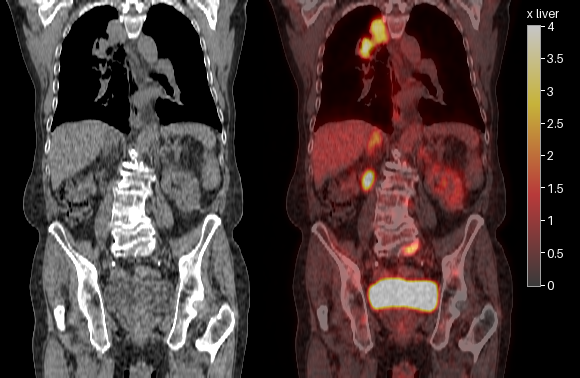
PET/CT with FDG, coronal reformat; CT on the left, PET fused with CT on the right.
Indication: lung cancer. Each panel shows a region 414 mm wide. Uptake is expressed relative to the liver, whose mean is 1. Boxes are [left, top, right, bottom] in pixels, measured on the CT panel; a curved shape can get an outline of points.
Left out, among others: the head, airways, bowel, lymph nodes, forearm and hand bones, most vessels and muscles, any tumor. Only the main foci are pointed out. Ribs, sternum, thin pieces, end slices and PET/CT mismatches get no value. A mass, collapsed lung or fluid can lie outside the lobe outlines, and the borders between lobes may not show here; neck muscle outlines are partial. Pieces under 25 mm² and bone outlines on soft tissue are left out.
The plane lies in the middle of the trunk.
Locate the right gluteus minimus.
At [64, 253, 77, 302].
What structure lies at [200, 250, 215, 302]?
Left gluteus minimus.
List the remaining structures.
Right kidney: [82, 175, 94, 193]
Sacrum: [134, 241, 154, 255] and [116, 253, 124, 255]
Left psoas muscle: [153, 187, 171, 227]; about 0.3 x liver
Upper lobe of the left lung: [144, 6, 208, 90]; about 0.2 x liver
Right adrenal: [115, 141, 117, 146]
Left femur: [196, 306, 234, 361] and [194, 300, 204, 311]; about 0.2 x liver
Right humerus: [32, 0, 48, 5]
Left atrium: [137, 97, 144, 102]
Right gluteus medius: [43, 237, 66, 305]; about 0.4 x liver
Liver: [49, 122, 117, 190]; here 1.1 times the whole liver's mean outside the focus
Left gluteus medius: [211, 228, 234, 302]; about 0.3 x liver
Right iliac bone, acetabulum and ischium: outline 54,222 57,225 61,225 69,246 79,256 88,259 91,265 94,266 109,344 108,349 105,349 104,352 92,346 88,322 78,302 79,281 76,266 73,259 58,243 54,234 48,230; about 0.6 x liver
Aorta: [135, 122, 157, 152] and [138, 34, 157, 65]; about 0.8 x liver
Right scapula: [38, 0, 72, 24]; about 0.4 x liver
Right ribs: outline 106,0 112,0 114,5 93,5 92,8 88,8 87,11 84,11 83,15 79,15 79,12 82,11 84,6 88,6 89,3 105,3 and [63, 28, 69, 36] and [56, 47, 61, 55] and [54, 66, 59, 74] and [54, 81, 58, 93] and [53, 97, 56, 108] and [47, 116, 51, 130] and [45, 141, 49, 152] and [45, 166, 48, 171]
Bladder: [105, 281, 163, 308]; peak above the display maximum of 4 x liver
Vertebrae (parts of 8 levels): [125, 0, 136, 5] and [112, 0, 127, 11] and [136, 0, 152, 11] and [124, 16, 127, 18] and [138, 16, 141, 18] and [125, 19, 141, 36] and [130, 150, 135, 158] and [123, 162, 150, 171] and [118, 172, 154, 193] and [113, 187, 146, 211] and [110, 209, 149, 227] and [112, 225, 154, 249]; about 0.7 x liver
Left scapula: [187, 0, 218, 30]; about 0.4 x liver
Right iliopsoas muscle: outline 109,184 111,187 111,211 108,230 105,240 98,247 95,261 89,261 88,258 85,258 84,255 79,255 73,249 68,240 68,234 73,241 86,241 92,247 98,246 94,230 95,219; about 0.5 x liver
Left ribs: outline 147,0 169,0 170,3 178,3 178,5 181,6 182,11 179,11 178,8 174,8 173,5 168,5 167,2 147,2 and [191, 22, 199, 30] and [200, 41, 205, 49] and [204, 56, 209, 65] and [207, 72, 211, 83] and [211, 87, 216, 99] and [217, 109, 223, 121] and [222, 131, 225, 143] and [220, 156, 222, 161]
Middle lobe of the right lung: [58, 84, 94, 105]
Left iliacus muscle: [175, 228, 201, 255]; about 0.3 x liver
Left paraspinal muscles: [140, 0, 143, 2]
Lower lobe of the right lung: [51, 75, 128, 130] and [121, 53, 123, 58]; about 0.4 x liver
Right paraspinal muscles: [117, 0, 124, 2]
Right femur: [54, 306, 64, 330]
Pulmonary artery: [157, 59, 173, 80]
Spleen: outline 188,122 193,122 194,125 207,125 209,130 213,131 215,146 213,149 208,149 207,152 217,159 220,180 217,186 212,187 212,190 206,190 206,187 203,186 202,169 205,159 203,158 204,147 202,141 195,140 195,137 191,136 190,133 169,133 168,136 164,136 163,131 167,125 187,125; about 0.6 x liver
Left kidney: [161, 169, 200, 211]; about 1.1 x liver
Left adrenal: [155, 147, 164, 161]
Lower lobe of the left lung: [156, 81, 221, 130]; about 0.3 x liver
Upper lobe of the right lung: [59, 6, 115, 96] and [114, 47, 123, 58]; about 0.2 x liver
Left iliac bone, acetabulum and ischium: outline 207,216 217,216 220,219 220,224 213,231 202,253 199,266 199,277 203,287 202,299 196,303 196,315 188,322 184,343 178,349 170,349 167,343 167,334 172,330 175,318 180,286 179,259 181,256 187,256 200,243 203,225; about 0.5 x liver
Increased uptake in or close to the bladder lies at [106, 278, 174, 311]; peak above the display maximum of 4 x liver.
Increased uptake in the chest, right of the midline, next to the upper lobe of the right lung covers [96, 16, 125, 58] (up to 3.8 x liver). A focus of increased uptake lies in the sacrum, at [142, 244, 152, 252]; up to 2.6 x liver. There is a focus of increased uptake in the liver (up to 2.2 x liver), at [107, 134, 115, 146].
There is increased uptake at [98, 169, 111, 190] (peak above the display maximum of 4 x liver).